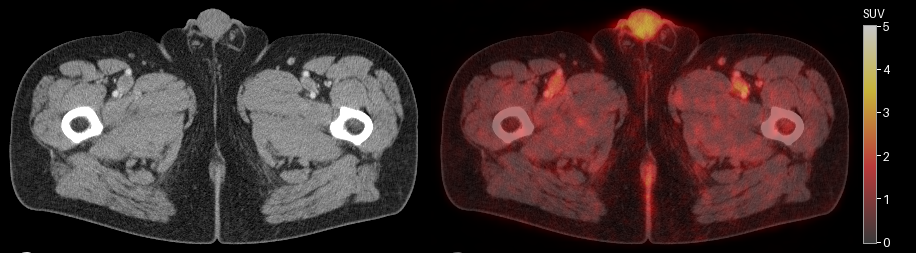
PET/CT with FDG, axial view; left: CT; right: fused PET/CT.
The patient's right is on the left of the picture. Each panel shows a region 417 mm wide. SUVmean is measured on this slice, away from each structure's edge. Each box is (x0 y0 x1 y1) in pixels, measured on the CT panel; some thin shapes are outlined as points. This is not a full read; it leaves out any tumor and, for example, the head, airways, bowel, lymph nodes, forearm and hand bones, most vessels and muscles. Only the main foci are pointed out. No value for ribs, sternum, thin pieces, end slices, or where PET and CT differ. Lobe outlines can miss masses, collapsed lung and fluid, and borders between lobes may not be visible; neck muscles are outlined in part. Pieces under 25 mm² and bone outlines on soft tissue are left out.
Level of the upper thighs, below the pelvic bones.
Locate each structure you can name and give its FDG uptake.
Left gluteus maximus (268 158 373 220): mean SUV 0.7. Right gluteus maximus (57 157 170 219): mean SUV 0.6. Left femur, (330 107 372 144), mean SUV 1.2. Right femur, (61 106 102 142), mean SUV 1.0.